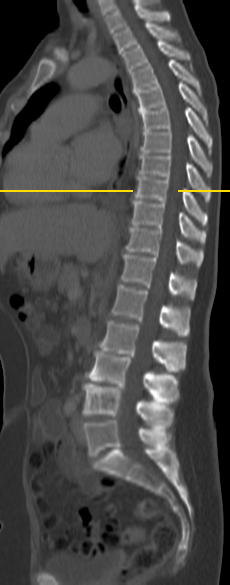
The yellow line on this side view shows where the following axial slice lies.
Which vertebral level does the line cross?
The line runs through the body of T9.
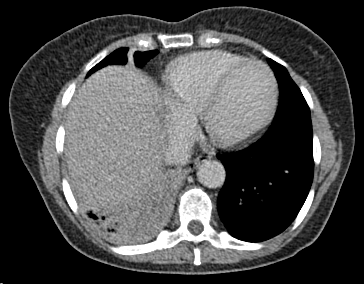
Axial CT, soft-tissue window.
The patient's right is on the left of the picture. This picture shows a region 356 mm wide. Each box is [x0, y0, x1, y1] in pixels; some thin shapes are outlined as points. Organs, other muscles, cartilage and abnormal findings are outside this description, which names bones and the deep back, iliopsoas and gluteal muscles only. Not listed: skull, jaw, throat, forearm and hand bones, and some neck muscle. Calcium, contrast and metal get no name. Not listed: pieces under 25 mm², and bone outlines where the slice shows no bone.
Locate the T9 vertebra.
At [164, 189, 225, 247].
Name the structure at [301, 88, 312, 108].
Left 6th rib.
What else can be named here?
Left 5th rib: [264, 51, 286, 67]
Left 7th rib: [313, 137, 320, 163]
Right 5th rib: [86, 54, 105, 70]
Left 8th rib: [292, 192, 312, 230]
Left deep back muscles: [201, 245, 242, 262]
Right deep back muscles: [153, 243, 192, 262]
Right 6th rib: [62, 86, 74, 107]
Right 9th rib: outline 162,233 165,233 165,236 161,248 129,254 115,250 126,246 147,245 155,241
Sternum: [160, 35, 192, 47]
Part of T8: [195, 248, 198, 264]
Left 9th rib: [218, 232, 258, 249]
Right 8th rib: [64, 181, 77, 213]
Right 7th rib: [56, 128, 63, 153]